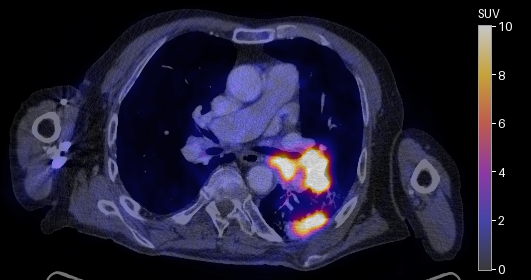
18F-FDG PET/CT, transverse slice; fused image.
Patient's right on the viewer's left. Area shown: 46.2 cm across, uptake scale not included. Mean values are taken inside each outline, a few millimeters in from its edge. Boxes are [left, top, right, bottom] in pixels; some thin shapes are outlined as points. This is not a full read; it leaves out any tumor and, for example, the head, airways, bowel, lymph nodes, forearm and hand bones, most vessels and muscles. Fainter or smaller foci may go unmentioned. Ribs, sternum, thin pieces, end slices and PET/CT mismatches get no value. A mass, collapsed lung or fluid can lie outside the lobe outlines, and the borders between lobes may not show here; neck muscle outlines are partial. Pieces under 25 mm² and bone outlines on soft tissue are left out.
Chest.
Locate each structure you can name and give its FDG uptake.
Outlined structures:
- Left lower lobe: [260, 186, 284, 210] and [290, 193, 308, 219]
- Right lower lobe: [117, 88, 233, 213]; SUVmean about 0.5
- Right middle lobe: [170, 83, 210, 133]
- Left upper lobe: [265, 38, 363, 189] and [339, 196, 346, 202]; SUVmean about 0.6
- Right upper lobe: [131, 32, 235, 99]; SUVmean about 0.4
- Aorta: [227, 65, 261, 101] and [247, 165, 272, 193]; SUVmean about 1.6
- Pulmonary artery: [213, 65, 296, 141]; SUVmean about 1.5
- Left deep back muscles: [225, 226, 261, 248]; SUVmean about 0.8
- Right deep back muscles: [183, 220, 215, 244]; SUVmean about 0.6
- Left humerus: [411, 159, 439, 193]; SUVmean about 0.3
- Right humerus: [32, 112, 60, 143]; SUVmean about 0.3
- Left scapula: [308, 256, 315, 261]
- Right scapula: outline 103,199 111,201 123,220 152,245 147,246 139,242 117,215 104,213 98,206 98,202
- Sternum: [233, 29, 274, 43]
- Vertebrae (parts of two levels): [205, 168, 242, 197] and [228, 200, 253, 234] and [207, 202, 218, 213] and [208, 211, 227, 234]
- Right ribs: [119, 52, 153, 101] and [108, 116, 117, 145] and [109, 160, 117, 180] and outline 201,192 206,196 206,201 186,222 176,220 174,216 191,207 200,198 and [121, 196, 141, 218]
- Left ribs: [357, 79, 367, 124] and [357, 150, 366, 182] and outline 247,196 251,197 263,220 280,240 266,238 254,229 253,221 244,207 and [336, 197, 355, 225]
Increased uptake in the chest, left of the midline, next to the left upper lobe and the left lower lobe covers [266, 142, 334, 201] (peak over SUV 10, where the scale ends). A focus of increased uptake lies in the chest, left of the midline, next to the left lower lobe, at [289, 200, 331, 238]; peak over SUV 10, where the scale ends.